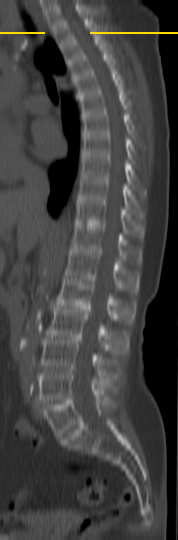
The yellow line on this side view shows where the following axial slice lies.
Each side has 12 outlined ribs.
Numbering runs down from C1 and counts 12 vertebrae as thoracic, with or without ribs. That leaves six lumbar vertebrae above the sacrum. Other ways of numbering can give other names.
Level: T2.
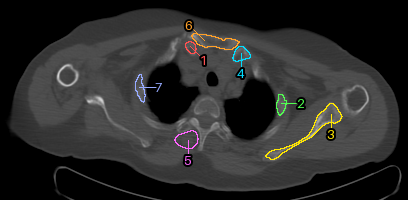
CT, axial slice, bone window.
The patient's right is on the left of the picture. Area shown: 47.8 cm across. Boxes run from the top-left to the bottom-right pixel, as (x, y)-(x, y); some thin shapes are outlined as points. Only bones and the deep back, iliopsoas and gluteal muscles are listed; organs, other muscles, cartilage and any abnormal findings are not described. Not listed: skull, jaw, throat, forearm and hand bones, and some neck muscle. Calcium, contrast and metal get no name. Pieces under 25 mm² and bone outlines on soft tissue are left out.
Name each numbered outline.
1: right clavicle
2: left 2nd rib
3: left scapula
4: left clavicle
5: right deep back muscles
6: sternum
7: right 2nd rib
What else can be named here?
T2 vertebra: (194, 97)-(219, 117) and (193, 124)-(213, 150)
Part of T3: (178, 118)-(197, 132) and (211, 122)-(227, 140)
Left 1st rib: (251, 57)-(261, 78)
Left 3rd rib: (263, 121)-(282, 139) and (220, 122)-(230, 135)
Right 1st rib: (157, 45)-(175, 65)
Right 3rd rib: (143, 115)-(170, 129) and (172, 119)-(185, 127)
Left humerus: (338, 85)-(368, 117)
Right humerus: (57, 63)-(79, 86)
Right scapula: outline (96, 94) (103, 98) (109, 116) (118, 124) (144, 138) (147, 145) (144, 146) (134, 135) (112, 125) (101, 106) (87, 101) (88, 95)
Left deep back muscles: (206, 135)-(226, 154)